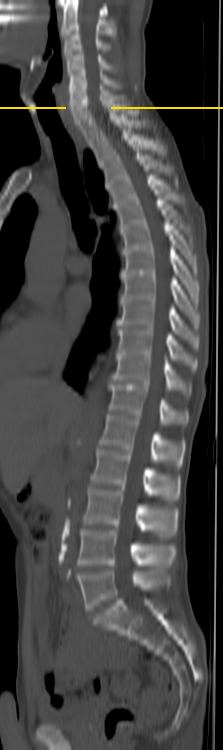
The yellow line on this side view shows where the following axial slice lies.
The slice is at C7.
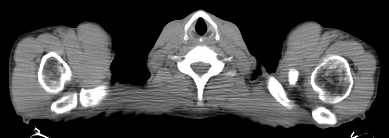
Axial CT, soft-tissue window.
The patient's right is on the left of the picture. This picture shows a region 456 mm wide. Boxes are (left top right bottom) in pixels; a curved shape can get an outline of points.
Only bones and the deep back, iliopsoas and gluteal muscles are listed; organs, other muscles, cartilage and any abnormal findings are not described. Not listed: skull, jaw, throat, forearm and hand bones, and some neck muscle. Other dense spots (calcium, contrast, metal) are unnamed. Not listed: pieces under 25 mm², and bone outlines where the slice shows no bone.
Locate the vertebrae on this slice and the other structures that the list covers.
C7 vertebra: outline 195,48 210,50 219,61 231,58 220,71 207,79 200,99 194,79 181,71 177,62 169,57 177,56 182,60 183,56. Left clavicle at (269 79 290 106). Right clavicle at (80 88 103 105). Left humerus at (311 55 352 102). Right humerus: (38 52 70 94). The left scapula is at (313 106 334 122) and (289 71 296 83). The right scapula is at (52 92 77 112). Left deep back muscles (part) at (207 81 226 103). The right deep back muscles (part) are at (169 76 191 101).